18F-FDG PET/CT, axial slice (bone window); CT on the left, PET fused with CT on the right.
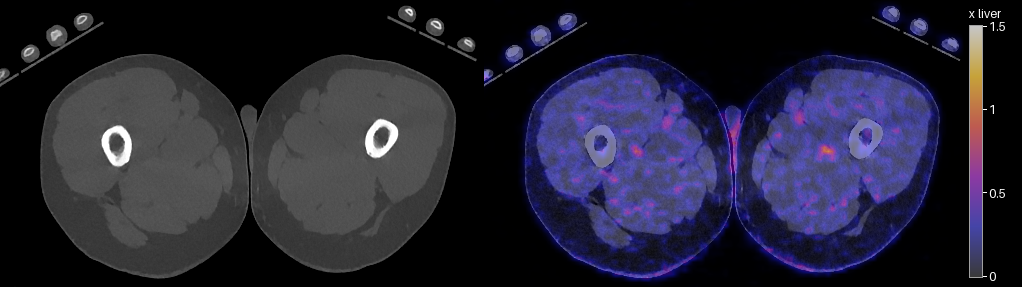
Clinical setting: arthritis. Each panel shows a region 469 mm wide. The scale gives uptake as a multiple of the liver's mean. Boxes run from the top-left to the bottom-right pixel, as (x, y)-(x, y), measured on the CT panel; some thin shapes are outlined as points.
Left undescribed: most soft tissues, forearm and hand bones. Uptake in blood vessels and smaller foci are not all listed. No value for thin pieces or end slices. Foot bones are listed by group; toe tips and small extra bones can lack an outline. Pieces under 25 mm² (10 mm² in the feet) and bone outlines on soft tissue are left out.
Thighs.
[{"structure": "left femur", "location": "(365, 117)-(399, 157)", "uptake": "mean uptake 0.2 times the liver's"}, {"structure": "right femur", "location": "(100, 123)-(132, 167)", "uptake": "mean uptake 0.2 times the liver's"}]